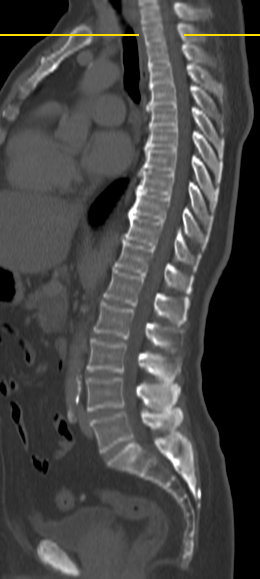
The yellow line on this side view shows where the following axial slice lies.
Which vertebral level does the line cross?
The line crosses the T2 vertebral body.
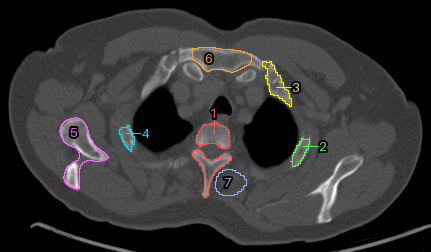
CT, axial slice, bone window.
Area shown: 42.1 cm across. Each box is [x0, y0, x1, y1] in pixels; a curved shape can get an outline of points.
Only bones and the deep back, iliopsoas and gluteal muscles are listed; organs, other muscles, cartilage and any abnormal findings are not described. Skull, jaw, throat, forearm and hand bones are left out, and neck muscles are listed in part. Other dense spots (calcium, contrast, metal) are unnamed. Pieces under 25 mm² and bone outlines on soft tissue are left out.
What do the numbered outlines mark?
1: T2 vertebra
2: left 2nd rib
3: left 1st rib
4: right 2nd rib
5: right scapula
6: sternum
7: left deep back muscles
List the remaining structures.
Part of T3: [175, 158, 188, 166]
Right 1st rib: outline 167,55 172,55 177,64 163,83 159,83 142,98 142,90 155,75 161,59
Left clavicle: [236, 68, 257, 82]
Right clavicle: [182, 62, 203, 80]
Left scapula: outline 352,154 359,155 362,162 355,172 338,183 330,220 318,222 316,218 322,199 310,194 341,158
Right deep back muscles: [173, 164, 201, 189]